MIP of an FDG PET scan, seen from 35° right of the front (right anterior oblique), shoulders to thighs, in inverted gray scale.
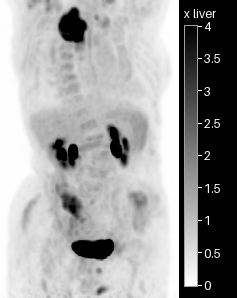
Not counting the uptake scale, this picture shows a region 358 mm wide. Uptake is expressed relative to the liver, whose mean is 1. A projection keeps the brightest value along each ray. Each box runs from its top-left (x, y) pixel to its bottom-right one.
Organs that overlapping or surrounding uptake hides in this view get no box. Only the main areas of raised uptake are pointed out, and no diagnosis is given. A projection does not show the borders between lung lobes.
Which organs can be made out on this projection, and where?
Visible uptake, head to foot:
- Left kidney: (99, 119) to (135, 175); peak above 4 times the liver's mean, the top of the scale
- Right kidney: (46, 137) to (83, 190); peak above 4 times the liver's mean, the top of the scale
- Urinary bladder: (69, 237) to (118, 260); peak above 4 times the liver's mean, the top of the scale
Increased uptake in the chest, right of the midline covers (56, 7) to (89, 53) (peak above 4 times the liver's mean, the top of the scale). There is a focus of increased uptake in the region below the hip bones, left of the midline (peak uptake 3.2 times the liver's mean), at (95, 287) to (106, 295). Focal uptake over the left gluteus medius, at (133, 194) to (143, 208): peak uptake 2.3 times the liver's mean. A focus of increased uptake lies in the right arm or shoulder, at (45, 0) to (56, 13); peak uptake 2.0 times the liver's mean. A focus of increased uptake lies in the chest, left of the midline, at (93, 13) to (98, 20); peak uptake 2.0 times the liver's mean. There is a focus of increased uptake in the lower neck, near the midline (peak uptake 1.9 times the liver's mean), at (102, 0) to (114, 5).
Further areas of uptake project over the abdomen or pelvis at (58, 189) to (83, 220); peak above 4 times the liver's mean, the top of the scale.